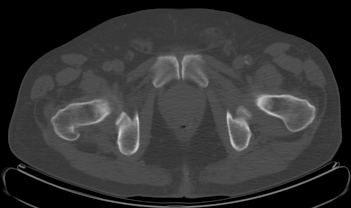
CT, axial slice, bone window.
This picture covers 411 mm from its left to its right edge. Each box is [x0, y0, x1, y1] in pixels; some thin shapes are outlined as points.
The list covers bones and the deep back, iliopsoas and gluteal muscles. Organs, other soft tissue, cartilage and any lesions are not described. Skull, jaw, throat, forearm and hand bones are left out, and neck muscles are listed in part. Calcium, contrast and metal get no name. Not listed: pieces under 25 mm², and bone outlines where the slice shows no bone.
Pelvis.
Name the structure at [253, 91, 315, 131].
Left femur.
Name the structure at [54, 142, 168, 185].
Right gluteus maximus.
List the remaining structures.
Right femur: [51, 95, 122, 140]
Right iliopsoas muscle: [81, 72, 104, 91]
Left pubis: [181, 54, 208, 86]
Left iliopsoas muscle: [255, 64, 283, 88]
Left gluteus maximus: [203, 137, 308, 183]
Left ischium: [226, 109, 251, 151]
Right pubis: [152, 55, 178, 87]
Right ischium: [116, 113, 139, 155]